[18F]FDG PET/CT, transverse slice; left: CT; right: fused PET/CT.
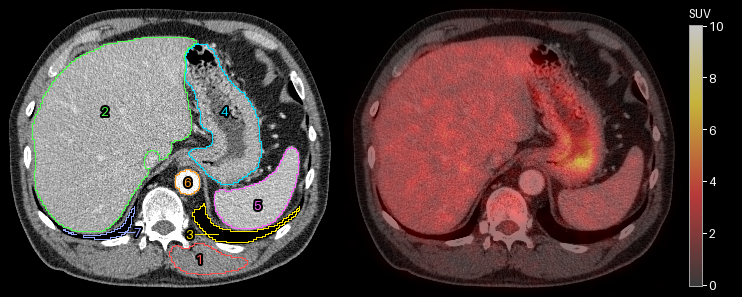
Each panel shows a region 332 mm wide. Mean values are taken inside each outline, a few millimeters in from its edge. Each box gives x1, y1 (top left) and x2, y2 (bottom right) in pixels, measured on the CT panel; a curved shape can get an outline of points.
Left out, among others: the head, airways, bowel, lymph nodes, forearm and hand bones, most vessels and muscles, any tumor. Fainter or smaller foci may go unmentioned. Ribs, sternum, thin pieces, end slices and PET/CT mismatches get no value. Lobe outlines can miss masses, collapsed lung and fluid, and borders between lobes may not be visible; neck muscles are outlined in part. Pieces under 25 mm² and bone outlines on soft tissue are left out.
Level of the lung bases and upper abdomen.
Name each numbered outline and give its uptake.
1: left paraspinal muscles, mean SUV 0.7
2: liver, mean SUV 2.6
3: lower lobe of the left lung
4: stomach with its contents, mean SUV 3.1; within 1 cm of its outline or inside it: SUV up to 6.7 here
5: spleen, mean SUV 2.0
6: aorta, mean SUV 2.0
7: lower lobe of the right lung
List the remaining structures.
Upper lobe of the left lung: x1=289 y1=83 x2=299 y2=99
IVC: x1=145 y1=151 x2=158 y2=167
Right paraspinal muscles: x1=77 y1=245 x2=161 y2=273; mean SUV 0.7
Vertebra: x1=143 y1=188 x2=187 y2=248 and x1=140 y1=237 x2=145 y2=248; mean SUV 2.9
Right ribs: x1=48 y1=69 x2=54 y2=76 and x1=26 y1=101 x2=33 y2=114 and x1=25 y1=148 x2=30 y2=167 and x1=38 y1=212 x2=54 y2=228 and x1=137 y1=222 x2=143 y2=231 and x1=103 y1=237 x2=128 y2=245
Left ribs: x1=292 y1=78 x2=304 y2=99 and x1=309 y1=128 x2=315 y2=140 and x1=306 y1=169 x2=313 y2=188 and x1=276 y1=225 x2=288 y2=237 and x1=215 y1=243 x2=242 y2=251